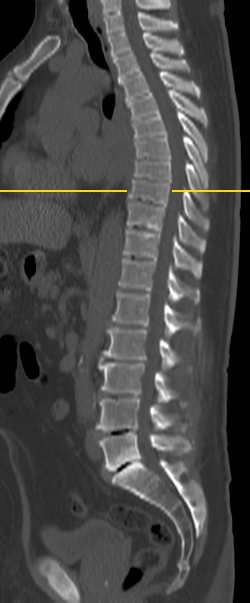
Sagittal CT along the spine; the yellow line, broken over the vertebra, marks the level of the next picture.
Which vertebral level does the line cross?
The line runs through the body of T9.
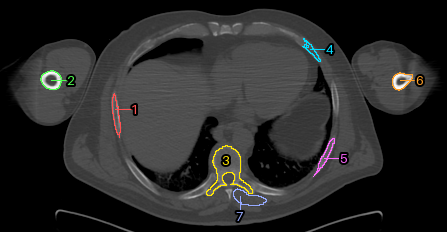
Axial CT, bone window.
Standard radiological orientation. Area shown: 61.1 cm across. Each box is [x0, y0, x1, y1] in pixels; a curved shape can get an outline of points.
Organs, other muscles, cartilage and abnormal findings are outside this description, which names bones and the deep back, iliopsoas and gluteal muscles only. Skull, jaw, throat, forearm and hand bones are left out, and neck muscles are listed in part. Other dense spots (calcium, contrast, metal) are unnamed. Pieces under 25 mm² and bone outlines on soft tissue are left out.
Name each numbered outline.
1: right rib
2: right humerus
3: T9 vertebra
4: left rib
5: left rib
6: left humerus
7: left deep back muscles
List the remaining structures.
Part of T8: [226, 189, 232, 196]
Sternum: [215, 25, 236, 34]
Right deep back muscles: [190, 190, 226, 207]
Right ribs: outline 148,40 147,49 140,53 129,65 127,65 131,56 138,47 and outline 126,160 130,161 146,177 159,195 139,181 128,166 and outline 212,173 215,178 202,194 190,198 179,198 179,196 204,184
Left ribs: [331, 82, 338, 115] and [248, 181, 283, 195]